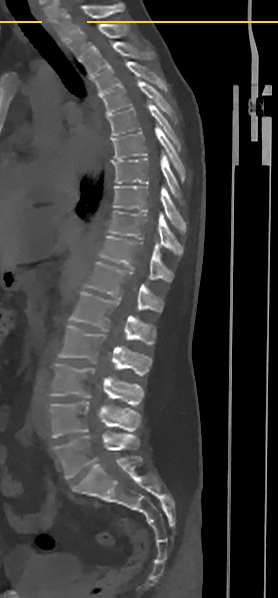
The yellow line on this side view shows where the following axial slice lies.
The slice is at T1.
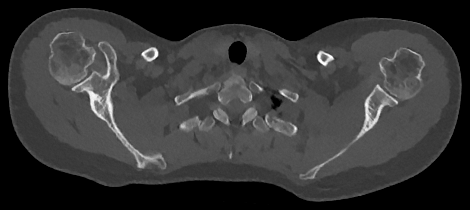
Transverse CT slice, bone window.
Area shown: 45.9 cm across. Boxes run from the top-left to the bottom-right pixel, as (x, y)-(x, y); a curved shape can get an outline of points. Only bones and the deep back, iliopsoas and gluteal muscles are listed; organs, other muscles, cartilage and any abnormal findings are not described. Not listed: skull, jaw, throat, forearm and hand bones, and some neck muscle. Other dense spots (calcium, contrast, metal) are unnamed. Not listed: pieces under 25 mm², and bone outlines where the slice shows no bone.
| Structure | Location |
|---|---|
| T1 vertebra | (219, 82)-(252, 104) |
| part of T2 | (239, 110)-(266, 132) and (199, 110)-(232, 130) and (227, 148)-(233, 161) |
| left 1st rib | (278, 89)-(297, 102) and (250, 83)-(261, 90) |
| left 2nd rib | (263, 115)-(295, 134) |
| right 1st rib | (175, 84)-(219, 105) |
| right 2nd rib | (181, 117)-(201, 130) |
| left clavicle | (316, 48)-(332, 64) |
| right clavicle | (142, 45)-(160, 59) |
| left humerus | (380, 48)-(424, 98) |
| right humerus | (50, 31)-(95, 86) |
| left scapula | outline (377, 83) (398, 97) (398, 104) (383, 109) (372, 129) (351, 145) (344, 155) (325, 165) (312, 179) (302, 178) (311, 169) (341, 153) (362, 132) (366, 99) |
| right scapula | outline (110, 68) (115, 74) (109, 90) (109, 109) (115, 127) (142, 156) (147, 159) (160, 157) (163, 167) (142, 168) (93, 113) (87, 97) (70, 89) (88, 71) (107, 74) and (98, 40)-(114, 64) |
| left deep back muscles | (238, 128)-(266, 159) |
| right deep back muscles | (200, 126)-(229, 154) |